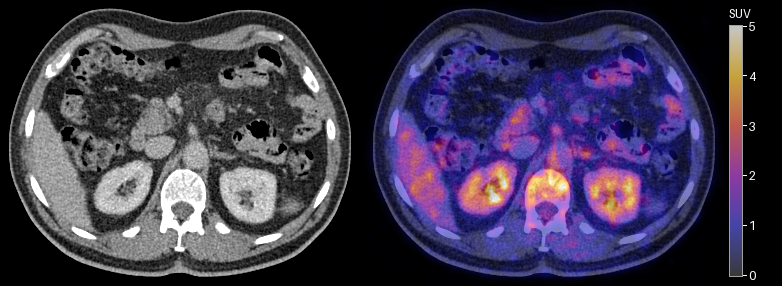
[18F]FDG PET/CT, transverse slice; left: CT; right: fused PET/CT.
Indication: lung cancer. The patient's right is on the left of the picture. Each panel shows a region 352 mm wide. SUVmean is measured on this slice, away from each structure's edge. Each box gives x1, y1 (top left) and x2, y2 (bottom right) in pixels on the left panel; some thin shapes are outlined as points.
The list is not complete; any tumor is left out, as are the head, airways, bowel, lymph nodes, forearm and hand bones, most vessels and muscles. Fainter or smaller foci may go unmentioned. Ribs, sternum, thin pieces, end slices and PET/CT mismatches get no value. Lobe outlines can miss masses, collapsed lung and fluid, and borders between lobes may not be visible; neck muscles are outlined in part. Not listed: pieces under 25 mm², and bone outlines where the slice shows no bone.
Abdomen.
Left adrenal at x1=215 y1=151 x2=234 y2=159. Left kidney x1=220 y1=166 x2=276 y2=222: mean SUV 2.9, above the liver. Right kidney, x1=93 y1=160 x2=153 y2=213, mean SUV 3.1, above the liver. The liver is at x1=32 y1=111 x2=89 y2=228, mean SUV 2.1. The pancreas is at x1=137 y1=99 x2=171 y2=133, mean SUV 2.1, similar to the liver. Spleen at x1=283 y1=200 x2=299 y2=211. Aorta x1=183 y1=142 x2=208 y2=167: mean SUV 1.9, similar to the liver. IVC x1=144 y1=135 x2=174 y2=158: mean SUV 1.3, below the liver. Left paraspinal muscles, x1=187 y1=228 x2=246 y2=259, mean SUV 1.1. Right paraspinal muscles, x1=112 y1=223 x2=174 y2=256, mean SUV 0.9. Vertebrae (parts of two levels) x1=160 y1=169 x2=205 y2=235 and x1=167 y1=220 x2=194 y2=250: mean SUV 2.7 away from the foci. The right ribs are at x1=46 y1=63 x2=54 y2=76 and x1=26 y1=109 x2=34 y2=134 and x1=30 y1=175 x2=46 y2=204 and x1=72 y1=228 x2=94 y2=238 and x1=123 y1=228 x2=137 y2=236. Left ribs at x1=303 y1=68 x2=317 y2=90 and x1=327 y1=119 x2=334 y2=138 and x1=315 y1=182 x2=328 y2=205 and x1=216 y1=223 x2=229 y2=233 and x1=257 y1=234 x2=280 y2=242.
Increased uptake in or close to the left kidney lies at x1=230 y1=187 x2=232 y2=195, x1=243 y1=198 x2=249 y2=208 and x1=260 y1=182 x2=266 y2=192; brightest of these: SUV up to 4.7 here. On PET there is increased uptake at x1=123 y1=186 x2=135 y2=202 and x1=134 y1=170 x2=142 y2=188, in or next to the right kidney (brightest of these: peak above the display maximum of SUV 5).
A focus of increased uptake lies in the spine, at x1=183 y1=173 x2=202 y2=191; peak above the display maximum of SUV 5. Focal uptake in the spine, at x1=165 y1=178 x2=176 y2=190: SUV up to 4.5 here.